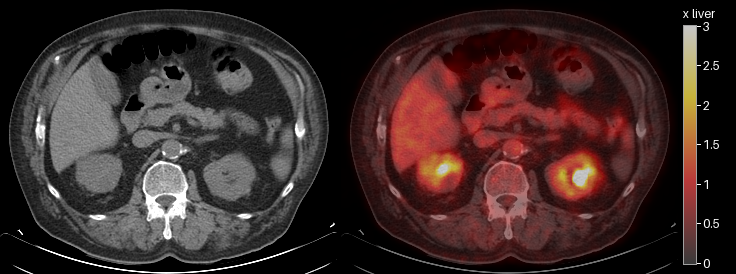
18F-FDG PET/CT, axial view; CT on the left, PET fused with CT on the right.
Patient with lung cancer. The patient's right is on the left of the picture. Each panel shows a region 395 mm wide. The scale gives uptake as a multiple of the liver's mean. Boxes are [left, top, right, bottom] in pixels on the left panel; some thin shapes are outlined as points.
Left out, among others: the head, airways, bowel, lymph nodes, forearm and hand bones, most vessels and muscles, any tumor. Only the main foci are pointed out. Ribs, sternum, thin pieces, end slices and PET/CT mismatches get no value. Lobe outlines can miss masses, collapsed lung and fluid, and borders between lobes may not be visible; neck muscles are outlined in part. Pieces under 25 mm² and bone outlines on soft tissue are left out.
Abdominal level.
Outlined structures:
Left adrenal gland: [193, 135, 218, 144]
Gallbladder: [91, 62, 120, 103]; mean uptake 0.7 times the liver's
Left kidney: [203, 154, 254, 199]; mean uptake 2.0 times the liver's
Right kidney: [77, 154, 122, 192]; mean uptake 1.7 times the liver's
Liver: [50, 56, 118, 172] and [102, 44, 112, 52]; mean uptake on this slice 1.1 times the whole liver's mean
Pancreas: [143, 102, 226, 129]; mean uptake 0.8 times the liver's
Spleen: [270, 126, 292, 180]
Stomach: [141, 63, 191, 103]; mean uptake 0.7 times the liver's
Aorta: [161, 139, 182, 158]; mean uptake 1.0 times the liver's
Inferior vena cava: [132, 130, 154, 147]; mean uptake 0.8 times the liver's
Portal and splenic vein: [187, 118, 199, 126] and [157, 116, 168, 122]
Left deep back muscles: [174, 210, 234, 247]; mean uptake 0.3 times the liver's
Right deep back muscles: [91, 214, 161, 247]; mean uptake 0.4 times the liver's
Left psoas: [191, 178, 196, 197]
Right psoas: [132, 187, 140, 202]
Vertebrae (parts of two levels): [143, 162, 188, 220] and outline 173,207 177,209 178,214 168,220 170,237 166,238 163,233 165,218 154,217 154,214 157,208 161,209 164,214 167,214; mean uptake 0.7 times the liver's
Right ribs: [36, 136, 44, 145] and [48, 184, 58, 197] and [89, 215, 104, 219]
Left ribs: [296, 130, 304, 137] and [282, 183, 292, 196] and [238, 214, 251, 218]
On PET there is increased uptake at [219, 172, 223, 179] and [231, 164, 252, 186], in or next to the left kidney (brightest of these: peak above 3 times the liver's mean, the top of the scale). On PET there is increased uptake at [94, 161, 115, 175], in or next to the right kidney (peak above 3 times the liver's mean, the top of the scale).